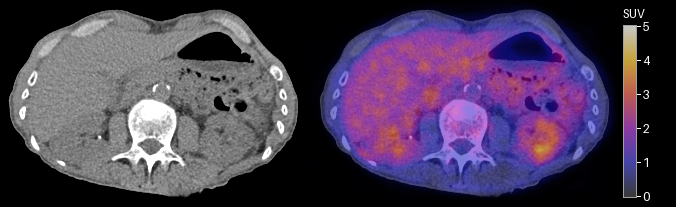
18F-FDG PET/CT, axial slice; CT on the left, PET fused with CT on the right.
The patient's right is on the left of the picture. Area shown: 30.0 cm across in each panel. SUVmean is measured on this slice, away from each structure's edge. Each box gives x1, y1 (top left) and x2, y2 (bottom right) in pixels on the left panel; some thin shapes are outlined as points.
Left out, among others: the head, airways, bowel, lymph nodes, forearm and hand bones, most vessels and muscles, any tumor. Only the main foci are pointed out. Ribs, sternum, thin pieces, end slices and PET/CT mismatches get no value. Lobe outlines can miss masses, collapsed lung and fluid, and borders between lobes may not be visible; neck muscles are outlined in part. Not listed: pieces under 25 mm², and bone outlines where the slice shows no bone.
Abdominal level.
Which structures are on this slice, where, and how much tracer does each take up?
| Structure | Location | Uptake |
|---|---|---|
| left kidney | x1=200 y1=114 x2=253 y2=159 | mean SUV 2.7 |
| right kidney | x1=56 y1=114 x2=101 y2=158 | mean SUV 2.5 |
| liver | x1=29 y1=29 x2=207 y2=141 | mean SUV 2.2 |
| stomach with its contents | x1=174 y1=31 x2=258 y2=79 | mean SUV 1.2 |
| aorta | x1=153 y1=82 x2=170 y2=99 | mean SUV 1.4 |
| IVC | x1=123 y1=86 x2=145 y2=99 | - |
| left paraspinal muscles | x1=154 y1=165 x2=210 y2=192 | mean SUV 0.7 |
| right paraspinal muscles | x1=96 y1=162 x2=144 y2=188 | mean SUV 0.7 |
| left psoas muscle | x1=177 y1=117 x2=196 y2=152 | mean SUV 1.0 |
| right psoas muscle | x1=108 y1=114 x2=125 y2=148 | mean SUV 1.1 |
| vertebra | x1=113 y1=100 x2=184 y2=172 | mean SUV 1.8 |
| right ribs | x1=28 y1=71 x2=36 y2=84 and x1=22 y1=89 x2=27 y2=98 and x1=20 y1=106 x2=24 y2=118 and x1=31 y1=136 x2=38 y2=148 | - |
| left ribs | x1=271 y1=68 x2=281 y2=79 and x1=280 y1=89 x2=286 y2=99 and x1=282 y1=105 x2=286 y2=113 and x1=277 y1=122 x2=282 y2=131 and x1=263 y1=146 x2=270 y2=158 | - |